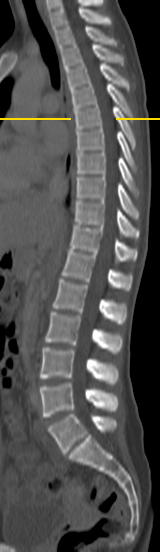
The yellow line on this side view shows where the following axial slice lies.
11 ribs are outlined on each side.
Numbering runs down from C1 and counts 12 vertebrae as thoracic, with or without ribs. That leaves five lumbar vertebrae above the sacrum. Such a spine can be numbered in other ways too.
The line crosses the T6 vertebral body.
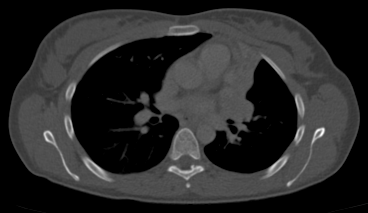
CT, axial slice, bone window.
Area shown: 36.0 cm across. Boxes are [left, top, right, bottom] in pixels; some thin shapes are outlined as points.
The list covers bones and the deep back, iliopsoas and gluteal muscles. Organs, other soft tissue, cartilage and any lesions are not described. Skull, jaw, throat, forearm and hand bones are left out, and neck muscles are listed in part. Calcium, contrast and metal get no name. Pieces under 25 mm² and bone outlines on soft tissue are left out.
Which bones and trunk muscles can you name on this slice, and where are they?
| Structure | Location |
|---|---|
| T6 vertebra | [171, 128, 200, 160] and [167, 165, 204, 180] |
| left 3rd rib | [262, 54, 284, 79] |
| left 4th rib | [294, 94, 303, 116] |
| left 5th rib | [294, 125, 303, 144] |
| left 6th rib | [261, 156, 287, 178] |
| right 3rd rib | [88, 44, 118, 66] |
| right 4th rib | [65, 84, 75, 99] |
| right 5th rib | [65, 116, 73, 140] |
| right 6th rib | [84, 157, 112, 181] |
| sternum | [168, 25, 198, 35] |
| left scapula | [287, 127, 324, 185] |
| right scapula | [43, 130, 78, 179] |
| left deep back muscles | [193, 174, 224, 192] |
| right deep back muscles | [148, 174, 183, 192] |